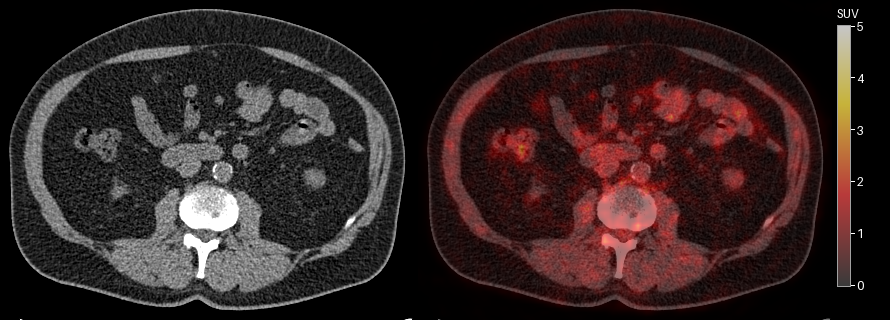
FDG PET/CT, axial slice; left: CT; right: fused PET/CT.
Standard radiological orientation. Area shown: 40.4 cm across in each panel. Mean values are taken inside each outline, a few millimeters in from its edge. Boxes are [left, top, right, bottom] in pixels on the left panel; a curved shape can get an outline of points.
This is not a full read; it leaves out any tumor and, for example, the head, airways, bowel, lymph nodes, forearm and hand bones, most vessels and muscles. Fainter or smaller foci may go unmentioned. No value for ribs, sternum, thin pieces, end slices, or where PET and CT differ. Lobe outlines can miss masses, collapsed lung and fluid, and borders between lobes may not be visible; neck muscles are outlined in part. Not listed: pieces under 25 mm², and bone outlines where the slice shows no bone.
Abdomen.
Left kidney: [305, 169, 325, 187]. Right kidney: [112, 184, 126, 197]. Aorta, [212, 161, 233, 182], SUVmean 1.2. Inferior vena cava, [178, 158, 200, 176], SUVmean 1.3. Left deep back muscles, [209, 249, 285, 288], SUVmean 0.8. The right deep back muscles are at [115, 246, 194, 285], SUVmean 0.9. Left psoas [238, 194, 257, 237]: SUVmean 1.1. Right psoas, [157, 192, 177, 236], SUVmean 1.2. Vertebrae (parts of two levels): [180, 197, 237, 230] and [184, 234, 190, 244] and outline 189,235 197,238 201,243 218,240 216,248 212,248 205,257 202,277 197,276 200,265 197,248 193,245 188,247. The left rib is at [346, 217, 354, 225].